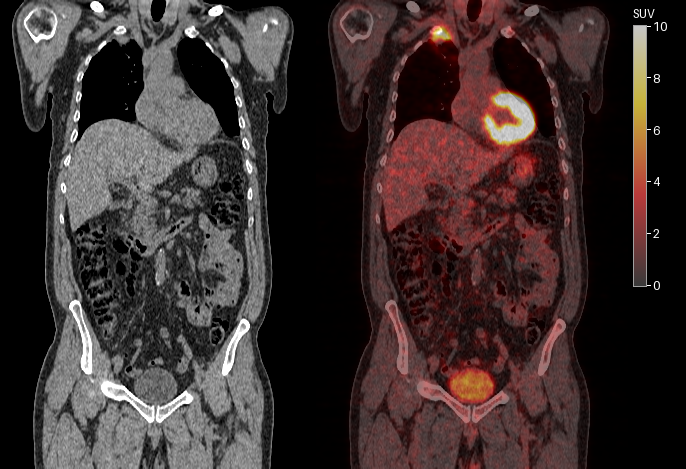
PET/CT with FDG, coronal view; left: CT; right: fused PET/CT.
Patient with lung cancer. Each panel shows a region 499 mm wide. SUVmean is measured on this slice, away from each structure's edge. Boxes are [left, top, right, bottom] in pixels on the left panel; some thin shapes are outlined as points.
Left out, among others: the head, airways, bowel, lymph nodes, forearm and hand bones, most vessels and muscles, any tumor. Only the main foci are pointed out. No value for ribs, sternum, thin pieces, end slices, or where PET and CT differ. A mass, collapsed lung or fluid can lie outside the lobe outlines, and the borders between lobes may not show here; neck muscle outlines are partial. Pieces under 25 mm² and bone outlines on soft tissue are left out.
The plane lies in the middle of the trunk.
Structures:
Urinary bladder: [133, 368, 176, 402]; peak SUV 6.2 in this picture
Gallbladder: [108, 203, 114, 209]
Liver: [66, 120, 194, 230]; SUVmean 2.0
Right lower lobe: [79, 129, 83, 138]
Right middle lobe: [79, 92, 140, 130]; SUVmean 0.5
Left upper lobe: [177, 38, 238, 136]; SUVmean 0.4
Right upper lobe: [82, 43, 142, 93]; SUVmean 0.6
Pancreas: [129, 203, 156, 235] and [177, 188, 199, 207]; SUVmean 1.6
Stomach: [191, 156, 217, 187]; SUVmean 2.3
Left thyroid lobe: [161, 0, 178, 23]; SUVmean 1.8
Right thyroid lobe: [140, 0, 150, 20]; SUVmean 2.0
Myocardium: outline 182,98 201,99 212,107 217,116 218,128 217,134 209,142 188,145 187,143 178,142 172,136 169,128 169,114 179,132 188,139 201,139 213,127 211,116 203,106 199,104 185,104 183,106 178,102; above SUV 10, the top of the scale
Right atrium: [135, 92, 168, 132]; SUVmean 1.6
Left ventricle: [168, 101, 212, 138]; SUVmean 7.1
Right ventricle: [166, 124, 168, 132]
Aorta: [147, 53, 173, 108] and [155, 250, 165, 282]; SUVmean 1.4
Left external iliac artery: [193, 362, 203, 376]
Right external iliac artery: [112, 355, 118, 361]
Left external iliac or femoral vein: [194, 370, 201, 389]
Right external iliac vein: [113, 358, 121, 374]
Portal and splenic vein: outline 117,176 119,178 128,178 130,176 136,188 156,199 156,205 154,203 141,202 126,185 120,181 113,181 112,178 and [169, 195, 178, 202]; SUVmean 1.2
Pulmonary artery: [168, 77, 184, 95]; SUVmean 1.6
Left gluteus medius: [239, 353, 254, 387]; SUVmean 0.8
Right gluteus medius: [46, 321, 70, 393]; SUVmean 0.8
Left gluteus minimus: [232, 341, 246, 387]; SUVmean 0.7
Right gluteus minimus: [68, 321, 81, 374]; SUVmean 0.9
Left iliopsoas: [202, 330, 234, 414]; SUVmean 1.0
Right iliopsoas: [86, 321, 111, 378] and [76, 401, 97, 421]; SUVmean 0.8
Left ilium: outline 241,319 246,319 248,329 237,341 231,367 223,374 222,366 227,349; SUVmean 1.8
Left pubic bone: outline 185,390 191,398 189,402 183,402 177,406 158,423 155,419 157,405 163,405 173,400; SUVmean 1.8
Right hip bone: outline 104,381 109,381 113,385 125,386 136,398 146,405 152,405 152,421 147,421 128,400 108,397 102,391 101,385; SUVmean 1.8
Right ilium: [69, 300, 91, 372]; SUVmean 1.6
Left clavicle: [208, 6, 221, 16]; SUVmean 0.4
Right clavicle: [91, 2, 102, 12]
Left humerus: [264, 24, 265, 31]
Right humerus: [24, 8, 56, 42]; SUVmean 0.5
Right ribs: [115, 26, 125, 35] and [98, 41, 105, 50] and [85, 56, 91, 65] and [77, 73, 82, 82] and [76, 92, 81, 102] and [74, 111, 79, 121] and [70, 129, 76, 142] and [65, 156, 69, 166] and [61, 184, 64, 192] and [60, 214, 62, 222]
Left ribs: [185, 26, 196, 37] and [205, 43, 212, 52] and [220, 58, 227, 68] and [230, 79, 237, 87] and [235, 98, 240, 106] and [238, 118, 243, 128] and [243, 139, 248, 149] and [246, 161, 251, 172] and [247, 188, 251, 200] and [249, 218, 252, 224]
Focal uptake in the chest, right of the midline, at [113, 23, 137, 42]: peak above SUV 10, the top of the scale.